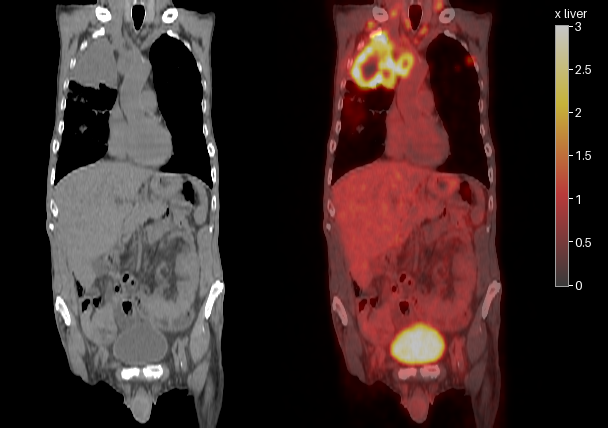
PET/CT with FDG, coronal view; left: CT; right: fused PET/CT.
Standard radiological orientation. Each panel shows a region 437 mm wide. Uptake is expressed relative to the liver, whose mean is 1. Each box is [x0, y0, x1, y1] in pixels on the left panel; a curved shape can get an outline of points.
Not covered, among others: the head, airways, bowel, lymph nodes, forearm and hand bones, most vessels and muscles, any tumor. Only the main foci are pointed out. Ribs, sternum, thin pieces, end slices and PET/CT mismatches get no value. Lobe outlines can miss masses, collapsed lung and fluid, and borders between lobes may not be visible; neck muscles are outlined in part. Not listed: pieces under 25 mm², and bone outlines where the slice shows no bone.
The plane lies in the front part of the trunk.
[{"structure": "urinary bladder", "location": "[114, 328, 166, 361]", "uptake": "peak above 3 times the liver's mean, the top of the scale"}, {"structure": "gallbladder", "location": "[91, 256, 107, 277]", "uptake": "mean uptake 0.8 times the liver's"}, {"structure": "liver", "location": "[56, 162, 157, 286]", "uptake": "here 1.0 times the whole liver's mean"}, {"structure": "left lower lobe", "location": "[161, 134, 211, 186]", "uptake": "mean uptake 0.1 times the liver's"}, {"structure": "right lower lobe", "location": "outline 92,150 104,150 104,152 95,161 86,161 85,165 78,165 77,168 66,171 55,183 56,166 62,153 91,153", "uptake": "mean uptake 0.2 times the liver's"}, {"structure": "left upper lobe", "location": "[149, 34, 202, 152]", "uptake": "mean uptake 0.2 times the liver's"}, {"structure": "pancreas", "location": "[125, 200, 161, 230]", "uptake": "mean uptake 0.9 times the liver's"}, {"structure": "spleen", "location": "[193, 181, 207, 224]"}, {"structure": "stomach", "location": "[150, 172, 182, 196] and [146, 225, 161, 240]", "uptake": "mean uptake 0.9 times the liver's"}, {"structure": "left thyroid lobe", "location": "[143, 0, 153, 24]"}, {"structure": "right thyroid lobe", "location": "[125, 0, 131, 24]"}, {"structure": "myocardium", "location": "outline 146,116 152,116 160,125 165,125 172,134 173,152 170,158 163,162 163,165 146,165 145,161 139,161 135,155 132,146 133,128 137,134 140,152 146,159 151,159 152,162 159,162 169,152 168,134 161,127 151,127 150,124 146,124", "uptake": "mean uptake 0.6 times the liver's"}, {"structure": "right atrium", "location": "[106, 106, 129, 155]", "uptake": "mean uptake 0.8 times the liver's"}, {"structure": "left ventricle", "location": "[134, 119, 169, 161]", "uptake": "mean uptake 0.7 times the liver's"}, {"structure": "right ventricle", "location": "outline 130,128 131,146 136,158 130,158 130,156 126,155 125,152 127,144 130,140"}, {"structure": "aorta", "location": "[121, 59, 151, 121]", "uptake": "mean uptake 0.8 times the liver's"}, {"structure": "left external iliac or femoral artery", "location": "[179, 341, 186, 371]"}, {"structure": "left femoral vein", "location": "[175, 356, 178, 368]"}, {"structure": "pulmonary artery", "location": "[140, 91, 156, 111]", "uptake": "mean uptake 0.7 times the liver's"}, {"structure": "left gluteus minimus", "location": "[212, 303, 217, 311]"}, {"structure": "left iliopsoas", "location": "[190, 306, 207, 361]", "uptake": "mean uptake 0.3 times the liver's"}, {"structure": "right iliopsoas", "location": "[70, 319, 84, 355]"}, {"structure": "left ilium", "location": "[205, 281, 221, 318]", "uptake": "mean uptake 0.5 times the liver's"}, {"structure": "left pubic bone near the pubic tubercle", "location": "[143, 366, 161, 377]"}, {"structure": "right ilium", "location": "[56, 297, 69, 324]", "uptake": "mean uptake 0.5 times the liver's"}, {"structure": "right pubic bone near the pubic tubercle", "location": "[121, 369, 138, 377]"}, {"structure": "left clavicle", "location": "[162, 9, 177, 21]", "uptake": "mean uptake 0.4 times the liver's"}, {"structure": "right clavicle", "location": "[96, 6, 110, 21]", "uptake": "mean uptake 0.5 times the liver's"}, {"structure": "right ribs", "location": "[93, 28, 103, 36] and [81, 41, 85, 49] and [70, 59, 74, 68] and [64, 81, 68, 86] and [61, 97, 65, 108] and [59, 122, 63, 133] and [53, 141, 58, 152] and [51, 169, 54, 183] and [51, 200, 56, 211]"}, {"structure": "left ribs", "location": "[168, 31, 176, 36] and [185, 41, 189, 49] and [198, 62, 201, 71] and [202, 81, 205, 90] and [201, 100, 205, 111] and [203, 125, 207, 136] and [208, 144, 213, 155] and [212, 169, 215, 180] and [212, 197, 215, 208]"}]
Increased uptake in the chest, right of the midline, next to the aorta covers [72, 31, 137, 90] (peak above 3 times the liver's mean, the top of the scale). Focal uptake in the lower neck or upper chest, right of the midline, at [91, 22, 96, 27]: peak uptake 1.8 times the liver's mean. A focus of increased uptake lies in the lower neck or upper chest, right of the midline, at [114, 9, 119, 15]; peak uptake 1.7 times the liver's mean. Focal uptake at the edge of the right thyroid lobe, at [129, 19, 131, 27]: peak uptake 1.6 times the liver's mean. There is a focus of increased uptake in the chest, near the midline (peak uptake 1.6 times the liver's mean), at [144, 28, 149, 33]. There is a focus of increased uptake in the left lung field, in or next to the left upper lobe (peak uptake 1.4 times the liver's mean), at [191, 59, 194, 61].